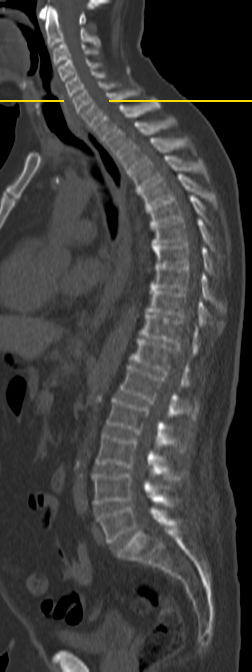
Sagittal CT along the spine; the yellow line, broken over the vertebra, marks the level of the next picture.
The line runs through the body of C6.
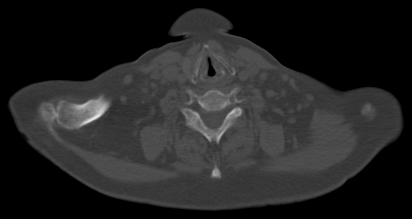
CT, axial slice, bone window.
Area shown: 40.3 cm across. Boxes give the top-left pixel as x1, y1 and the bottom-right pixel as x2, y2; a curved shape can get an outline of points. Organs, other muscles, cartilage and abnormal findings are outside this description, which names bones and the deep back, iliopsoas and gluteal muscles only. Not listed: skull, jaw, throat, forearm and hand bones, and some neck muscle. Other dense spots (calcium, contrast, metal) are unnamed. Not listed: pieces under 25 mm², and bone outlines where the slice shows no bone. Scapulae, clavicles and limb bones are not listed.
Anatomy:
C6 vertebra: x1=187 y1=88 x2=242 y2=110
Part of C7: outline 182,108 196,112 210,129 219,128 234,108 241,109 241,115 222,132 218,142 210,142 204,134 187,125 180,111
Part of T1: x1=211 y1=168 x2=219 y2=176
Left deep back muscles (part): x1=222 y1=129 x2=251 y2=163
Right deep back muscles (part): x1=175 y1=132 x2=206 y2=166